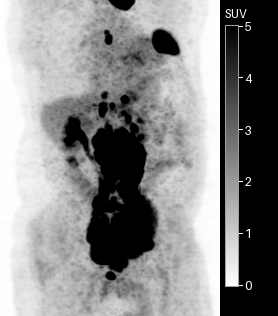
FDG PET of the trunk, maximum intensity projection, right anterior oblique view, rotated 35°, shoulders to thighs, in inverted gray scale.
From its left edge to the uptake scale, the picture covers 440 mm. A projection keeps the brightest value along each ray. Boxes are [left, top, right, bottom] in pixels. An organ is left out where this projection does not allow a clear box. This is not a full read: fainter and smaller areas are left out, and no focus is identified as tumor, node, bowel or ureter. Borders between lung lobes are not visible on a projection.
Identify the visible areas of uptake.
| Structure | Location | Uptake |
|---|---|---|
| heart | [90, 29, 174, 84] | peak SUV 4.5 in this picture |
| liver | [40, 68, 156, 154] | projected value about SUV 2.6 |
| left kidney | [111, 93, 151, 153] | peak above SUV 5, the top of the scale |
| right kidney | [54, 108, 93, 169] | peak above SUV 5, the top of the scale |
Increased uptake in the chest, left of the midline covers [108, 0, 136, 10] (peak above SUV 5, the top of the scale). Increased uptake in the chest, left of the midline covers [151, 27, 181, 55] (peak above SUV 5, the top of the scale). There is a focus of increased uptake in the chest, near the midline (peak above SUV 5, the top of the scale), at [103, 33, 113, 45]. Focal uptake in the chest, left of the midline, at [103, 29, 110, 34]: peak above SUV 5, the top of the scale. A focus of increased uptake lies over the aorta, at [100, 90, 108, 99]; peak above SUV 5, the top of the scale.
There is also increased uptake at [84, 125, 157, 273], [91, 101, 108, 118] and [104, 271, 116, 280] on this projection (brightest of these: peak above SUV 5, the top of the scale).